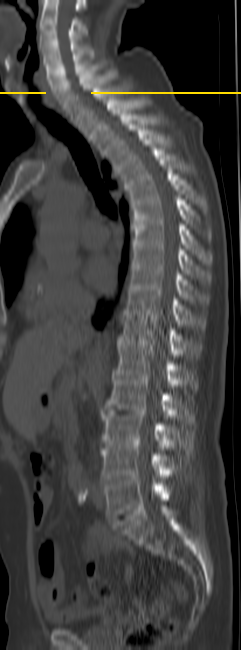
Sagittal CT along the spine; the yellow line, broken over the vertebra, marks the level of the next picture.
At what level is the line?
The slice is at C7.
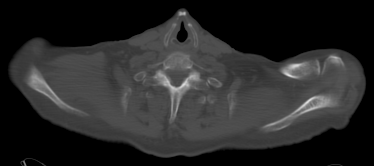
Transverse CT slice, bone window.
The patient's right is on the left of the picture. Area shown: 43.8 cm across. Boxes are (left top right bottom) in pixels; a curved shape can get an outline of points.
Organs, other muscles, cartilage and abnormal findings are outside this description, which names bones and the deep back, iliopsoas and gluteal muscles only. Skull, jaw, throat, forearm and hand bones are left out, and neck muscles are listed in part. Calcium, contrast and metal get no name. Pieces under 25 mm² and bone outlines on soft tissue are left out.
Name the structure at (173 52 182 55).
Part of C6.
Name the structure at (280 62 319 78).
Left clavicle.
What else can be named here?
Right scapula: outline 33,68 63,102 79,111 62,108 30,86 28,77
Left scapula: outline 333,55 343,63 346,78 336,103 303,113 278,129 263,128 288,115 310,97 327,94 331,90 320,71 327,59
C7 vertebra: (150 55 202 69)
Right deep back muscles: (147 89 168 123)
Left 1st rib: (207 78 221 86)
Left deep back muscles: (180 93 201 127)
Part of T2: (198 96 205 103)
Part of T1: outline 158,71 174,87 179,87 192,73 197,73 208,86 207,89 188,89 181,97 171,122 171,97 168,90 163,85 143,84 147,76 153,76
Right 1st rib: (134 72 146 80)